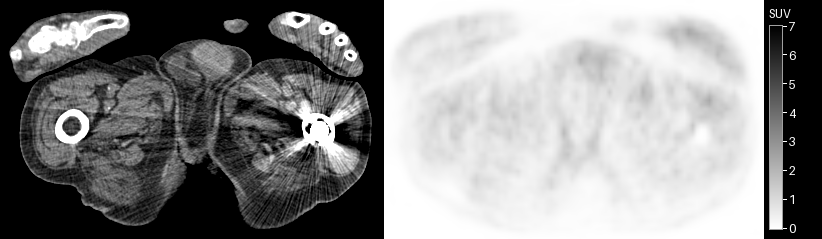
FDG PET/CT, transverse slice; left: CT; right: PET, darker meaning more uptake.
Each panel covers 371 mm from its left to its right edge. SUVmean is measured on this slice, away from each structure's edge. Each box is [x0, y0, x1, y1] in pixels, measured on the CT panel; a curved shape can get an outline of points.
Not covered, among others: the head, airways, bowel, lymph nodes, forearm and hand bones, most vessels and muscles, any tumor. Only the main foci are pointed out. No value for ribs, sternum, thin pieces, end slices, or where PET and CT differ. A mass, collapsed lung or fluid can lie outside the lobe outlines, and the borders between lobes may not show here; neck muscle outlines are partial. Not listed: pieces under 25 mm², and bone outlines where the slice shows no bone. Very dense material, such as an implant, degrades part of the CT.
Upper thighs.
The left gluteus maximus is at [267, 164, 300, 190], SUVmean 0.7. Right gluteus maximus, [85, 156, 135, 197], SUVmean 0.7. Left femur, [302, 112, 334, 147], SUVmean 0.7. The right femur is at [55, 109, 88, 144], SUVmean 1.0.